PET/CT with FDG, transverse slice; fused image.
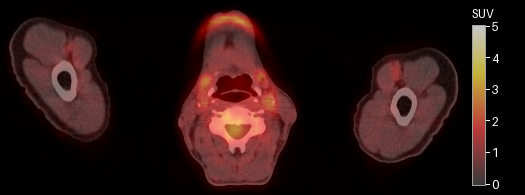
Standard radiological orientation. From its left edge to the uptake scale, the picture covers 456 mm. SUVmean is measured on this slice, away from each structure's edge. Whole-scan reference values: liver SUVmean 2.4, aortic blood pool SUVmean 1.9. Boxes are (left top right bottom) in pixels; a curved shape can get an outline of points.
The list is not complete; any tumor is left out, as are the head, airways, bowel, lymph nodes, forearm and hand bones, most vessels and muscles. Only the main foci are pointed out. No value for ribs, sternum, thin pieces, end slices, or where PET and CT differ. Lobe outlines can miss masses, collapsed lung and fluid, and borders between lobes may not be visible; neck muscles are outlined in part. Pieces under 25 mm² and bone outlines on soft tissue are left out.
Level of the middle cervical spine.
The left humerus is at (391 87 416 125), SUVmean about 0.4. Right humerus, (52 60 76 101), SUVmean about 0.4. Cervical vertebra (210 108 264 151): SUVmean about 2.2.